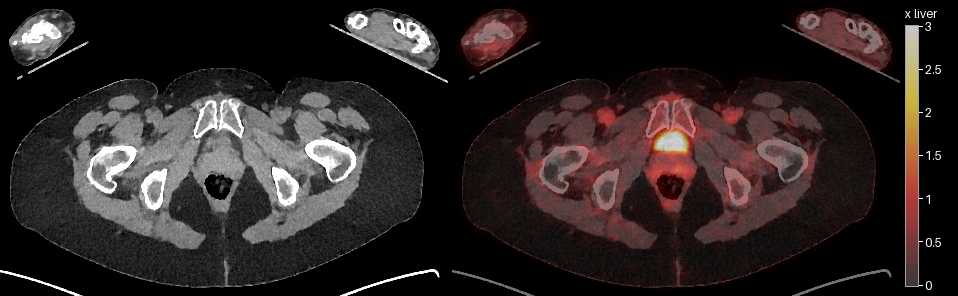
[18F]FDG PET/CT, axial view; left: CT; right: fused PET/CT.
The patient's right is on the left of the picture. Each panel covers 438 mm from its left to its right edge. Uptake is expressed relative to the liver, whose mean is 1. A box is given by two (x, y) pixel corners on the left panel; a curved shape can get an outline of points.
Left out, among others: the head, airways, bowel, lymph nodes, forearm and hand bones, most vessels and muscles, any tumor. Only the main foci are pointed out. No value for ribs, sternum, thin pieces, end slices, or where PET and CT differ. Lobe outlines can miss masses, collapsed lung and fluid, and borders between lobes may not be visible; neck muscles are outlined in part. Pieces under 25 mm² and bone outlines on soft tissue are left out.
Pelvic level.
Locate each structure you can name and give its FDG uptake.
The urinary bladder is at (214, 137)-(227, 146). Right femoral artery: (147, 111)-(151, 116). Left gluteus maximus, outline (344, 183) (352, 185) (348, 199) (302, 230) (260, 242) (250, 239) (250, 229) (267, 218) (291, 211) (309, 198), mean uptake 0.2 times the liver's. Right gluteus maximus, outline (82, 186) (131, 203) (149, 214) (169, 218) (197, 234) (200, 241) (187, 247) (119, 224) (87, 207) (81, 197), mean uptake 0.3 times the liver's. The left iliopsoas is at (296, 112)-(323, 134), mean uptake 0.2 times the liver's. Right iliopsoas, (113, 114)-(142, 139), mean uptake 0.3 times the liver's. Left ischium (273, 168)-(298, 205): mean uptake 0.4 times the liver's. The left pubic body is at (219, 99)-(242, 139), mean uptake 0.6 times the liver's. Right ischium (141, 170)-(166, 210): mean uptake 0.2 times the liver's. The right pubic body is at (194, 101)-(216, 143), mean uptake 0.6 times the liver's. Left femur, (305, 139)-(356, 181), mean uptake 0.2 times the liver's. Right femur, (87, 144)-(135, 192), mean uptake 0.2 times the liver's.